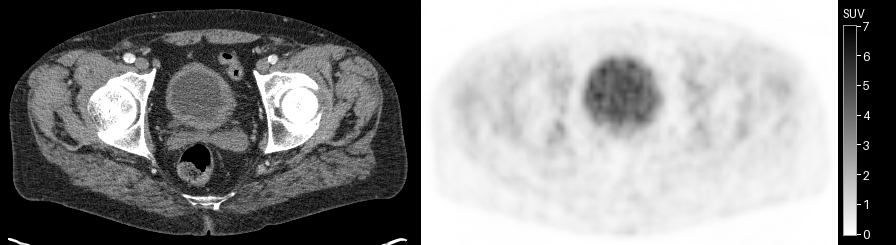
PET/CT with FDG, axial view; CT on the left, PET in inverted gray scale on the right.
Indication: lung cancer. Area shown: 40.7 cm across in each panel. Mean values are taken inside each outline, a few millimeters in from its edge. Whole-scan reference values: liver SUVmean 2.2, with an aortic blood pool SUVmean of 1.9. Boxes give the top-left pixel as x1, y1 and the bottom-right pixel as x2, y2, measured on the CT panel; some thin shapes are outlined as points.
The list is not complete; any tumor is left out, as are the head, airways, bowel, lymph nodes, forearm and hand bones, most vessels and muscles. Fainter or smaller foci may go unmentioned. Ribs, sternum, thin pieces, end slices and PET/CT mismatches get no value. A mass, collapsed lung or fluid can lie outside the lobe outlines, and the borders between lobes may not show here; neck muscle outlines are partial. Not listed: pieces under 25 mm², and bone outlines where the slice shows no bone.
Pelvic level.
| Structure | Location | Uptake |
|---|---|---|
| urinary bladder | x1=166 y1=62 x2=235 y2=128 | peak SUV 5.6 in this picture |
| left external iliac or femoral artery | x1=269 y1=55 x2=277 y2=63 | - |
| right external iliac or femoral artery | x1=123 y1=53 x2=134 y2=63 | - |
| left external iliac or femoral vein | x1=256 y1=58 x2=269 y2=71 | - |
| right external iliac or femoral vein | x1=135 y1=58 x2=148 y2=69 | - |
| left gluteus maximus | x1=233 y1=144 x2=371 y2=211 | SUVmean about 0.6 |
| right gluteus maximus | x1=49 y1=150 x2=179 y2=215 | SUVmean about 0.6 |
| left gluteus medius | x1=333 y1=81 x2=374 y2=147 | SUVmean about 1.1 |
| right gluteus medius | x1=30 y1=88 x2=68 y2=147 | SUVmean about 1.2 |
| left gluteus minimus | x1=318 y1=75 x2=354 y2=140 | SUVmean about 1.2 |
| right gluteus minimus | outline 63,92 68,96 69,106 78,123 94,136 94,143 79,140 67,132 58,112 | SUVmean about 1.2 |
| left iliopsoas | x1=280 y1=47 x2=336 y2=71 | SUVmean about 1.0 |
| right iliopsoas | x1=76 y1=53 x2=125 y2=77 | SUVmean about 1.1 |
| left ilium and acetabulum | x1=253 y1=72 x2=319 y2=154 | SUVmean about 1.3 |
| right ilium and acetabulum | x1=99 y1=68 x2=155 y2=157 | SUVmean about 1.4 |
| sacrum | x1=186 y1=193 x2=232 y2=208 | - |
| left femur | x1=282 y1=88 x2=318 y2=123 | SUVmean about 0.6 |
| right femur | x1=88 y1=85 x2=136 y2=133 | SUVmean about 0.8 |